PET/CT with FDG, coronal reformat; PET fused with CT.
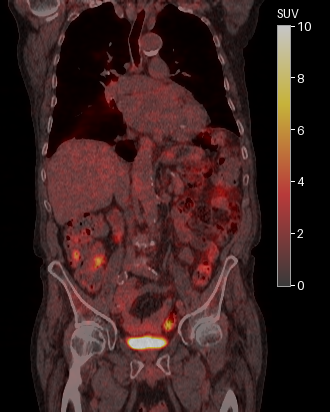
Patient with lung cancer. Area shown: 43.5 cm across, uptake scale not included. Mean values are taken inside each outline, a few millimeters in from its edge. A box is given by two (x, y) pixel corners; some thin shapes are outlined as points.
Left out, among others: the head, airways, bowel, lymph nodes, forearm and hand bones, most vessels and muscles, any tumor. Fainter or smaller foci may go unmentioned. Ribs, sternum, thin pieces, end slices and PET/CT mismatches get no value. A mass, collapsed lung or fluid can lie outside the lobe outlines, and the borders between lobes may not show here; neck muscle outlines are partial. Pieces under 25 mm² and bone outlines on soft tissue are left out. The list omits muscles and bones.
The plane lies in the middle of the trunk.
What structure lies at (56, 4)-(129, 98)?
Right upper lobe, SUVmean about 0.3, well below the liver.
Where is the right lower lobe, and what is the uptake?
At (78, 114)-(123, 141) and (117, 142)-(135, 160) and (48, 146)-(54, 154); SUVmean about 0.4, well below the liver.
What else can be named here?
Myocardium: outline (188, 97) (189, 99) (195, 99) (205, 110) (207, 123) (203, 130) (193, 138) (174, 139) (171, 136) (172, 133) (184, 133) (196, 124) (196, 112) (192, 108) (182, 106) (184, 99); SUVmean about 1.1, below the liver
Right thyroid lobe: (126, 4)-(133, 20)
Left common iliac vein: (130, 264)-(143, 274)
Urinary bladder: (125, 333)-(167, 349); peak over SUV 10, where the scale ends
Left atrium: (125, 92)-(178, 132); SUVmean about 1.4, similar to the liver
Aorta: (133, 148)-(158, 231) and (142, 36)-(160, 51); SUVmean about 1.5, similar to the liver
Right iliac artery: (117, 272)-(127, 284) and (116, 305)-(119, 310)
Pulmonary artery: (108, 58)-(166, 96); SUVmean about 1.2, below the liver
Left iliac vein: (178, 305)-(184, 314)
Liver: (46, 140)-(119, 224); SUVmean about 1.6
Pancreas: (171, 176)-(183, 194); SUVmean about 1.8, similar to the liver
Right iliac vein: (110, 303)-(116, 312)
Left thyroid lobe: (145, 7)-(149, 14)
Left upper lobe: (154, 6)-(237, 134); SUVmean about 0.3, well below the liver
Left ventricle: (172, 107)-(196, 132); SUVmean about 1.2, below the liver
Left iliac artery: (177, 300)-(182, 306)
Stomach: (163, 146)-(204, 164); SUVmean about 1.4, similar to the liver
Right middle lobe: (48, 94)-(113, 147); SUVmean about 0.4, well below the liver
Portal and splenic vein: (167, 185)-(172, 192)
Left common iliac artery: (144, 264)-(157, 278)
Inferior vena cava: (114, 163)-(133, 237) and (126, 243)-(134, 256) and (127, 133)-(133, 139); SUVmean about 1.4, similar to the liver
Right common iliac vein: (122, 258)-(131, 269)
There is also increased uptake at (93, 257)-(102, 267) and (73, 251)-(78, 257) (brightest of these: peak SUV 6.0 in this picture), outside the named organs. Uptake is also increased at (163, 318)-(172, 330) (peak SUV 6.7 in this picture).